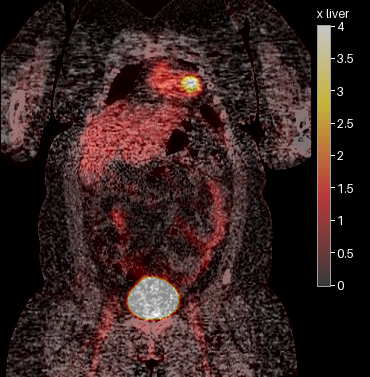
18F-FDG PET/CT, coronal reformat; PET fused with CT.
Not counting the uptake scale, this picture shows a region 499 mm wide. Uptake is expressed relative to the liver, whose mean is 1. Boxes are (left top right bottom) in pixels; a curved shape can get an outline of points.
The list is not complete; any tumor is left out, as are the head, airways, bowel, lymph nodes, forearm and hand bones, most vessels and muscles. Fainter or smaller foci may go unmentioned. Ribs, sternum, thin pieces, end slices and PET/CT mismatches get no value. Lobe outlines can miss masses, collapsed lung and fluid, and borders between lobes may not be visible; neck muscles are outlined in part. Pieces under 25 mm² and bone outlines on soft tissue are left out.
The plane lies in the front part of the trunk.
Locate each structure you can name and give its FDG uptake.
On this slice:
Urinary bladder: (144 305 162 317); peak over 4 x liver, where the scale ends
Gallbladder: (99 169 112 181); mean uptake 0.5 times the liver's
Liver: (79 101 183 187); mean uptake on this slice 0.9 times the whole liver's mean
Right middle lobe: (107 67 137 105); mean uptake 0.2 times the liver's
Left upper lobe: (188 65 195 68)
Stomach: (156 117 197 160); mean uptake 0.2 times the liver's
Myocardium: (182 75 199 93); peak over 4 x liver, where the scale ends
Right ventricle: (148 66 185 100); mean uptake 1.4 times the liver's
Left external iliac or femoral artery: (190 301 199 313)
Right external iliac or femoral artery: (104 301 111 313)
Left external iliac or femoral vein: (185 305 194 323); mean uptake 0.7 times the liver's
Right femoral vein: (106 308 115 325)
Left iliopsoas: (200 274 220 331); mean uptake 0.3 times the liver's
Right iliopsoas: (83 280 102 328); mean uptake 0.3 times the liver's
Left pubic bone: (152 318 172 335); mean uptake 0.8 times the liver's
Left ilium: (222 268 229 284)
Right pubic bone: (130 318 149 335); mean uptake 0.7 times the liver's
Left femur: (221 374 228 376)
Left humerus: (292 109 309 149); mean uptake 0.2 times the liver's
Right humerus: (8 89 24 141); mean uptake 0.4 times the liver's
Sternum: (144 43 162 58)
Right ribs: (103 87 107 91) and (96 101 102 105) and (86 114 91 121) and (80 136 82 141)
Left ribs: (188 56 192 61) and (200 69 203 74) and (207 82 213 88) and (214 97 218 102) and (220 111 225 116) and (225 131 228 137) and (228 148 231 153)
Increased uptake in or close to the urinary bladder lies at (127 277 178 319); peak over 4 x liver, where the scale ends. The bladder's uptake reaches beyond its CT outline.